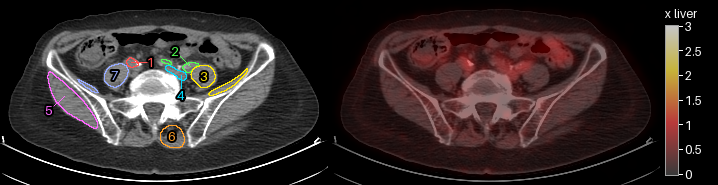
18F-FDG PET/CT, axial slice; left: CT; right: fused PET/CT.
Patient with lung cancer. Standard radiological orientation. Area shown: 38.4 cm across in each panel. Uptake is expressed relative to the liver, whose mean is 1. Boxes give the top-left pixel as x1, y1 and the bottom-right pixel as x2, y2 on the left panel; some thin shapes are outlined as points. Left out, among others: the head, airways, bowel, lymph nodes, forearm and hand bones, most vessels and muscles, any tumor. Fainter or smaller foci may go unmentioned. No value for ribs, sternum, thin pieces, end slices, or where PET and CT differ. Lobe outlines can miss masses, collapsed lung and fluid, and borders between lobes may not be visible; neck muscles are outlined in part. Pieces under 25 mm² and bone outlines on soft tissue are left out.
Pelvic level.
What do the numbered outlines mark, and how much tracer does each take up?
1: right iliac artery
2: left iliac artery
3: left psoas and iliacus, mean uptake 0.3 times the liver's
4: left iliac vein
5: right gluteus medius, mean uptake 0.3 times the liver's
6: left deep back muscles, mean uptake 0.3 times the liver's
7: right psoas and iliacus, mean uptake 0.3 times the liver's
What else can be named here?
Right iliac vein: x1=131 y1=67 x2=138 y2=76
Right deep back muscles: x1=122 y1=121 x2=150 y2=146; mean uptake 0.3 times the liver's
Left gluteus maximus: x1=213 y1=127 x2=239 y2=139
Left gluteus medius: outline 268,66 272,68 272,76 263,99 231,123 212,129 213,121 223,106; mean uptake 0.2 times the liver's
Left ilium: outline 261,43 272,50 273,58 221,103 205,130 204,138 190,146 187,131 200,113 205,100 230,90 248,73; mean uptake 0.3 times the liver's
Right ilium: outline 51,50 78,84 104,100 120,130 117,144 108,142 103,135 98,119 83,95 48,66 47,59; mean uptake 0.4 times the liver's
Sacrum: x1=110 y1=90 x2=202 y2=123; mean uptake 0.3 times the liver's
Vertebra: x1=131 y1=70 x2=177 y2=89